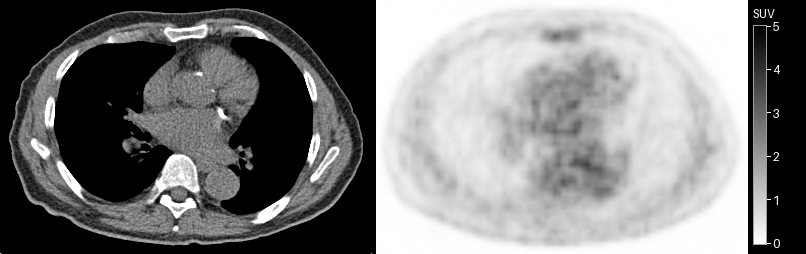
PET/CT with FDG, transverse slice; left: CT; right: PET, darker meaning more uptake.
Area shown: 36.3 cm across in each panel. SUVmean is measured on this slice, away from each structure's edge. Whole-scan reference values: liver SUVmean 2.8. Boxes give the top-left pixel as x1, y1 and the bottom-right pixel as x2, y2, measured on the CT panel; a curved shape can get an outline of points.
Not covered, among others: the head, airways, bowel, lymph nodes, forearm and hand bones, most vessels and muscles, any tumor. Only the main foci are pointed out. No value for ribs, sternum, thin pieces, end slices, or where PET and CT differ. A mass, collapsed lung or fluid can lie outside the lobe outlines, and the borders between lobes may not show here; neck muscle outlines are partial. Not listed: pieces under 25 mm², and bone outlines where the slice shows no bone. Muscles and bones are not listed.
Chest.
Anatomy and uptake:
Left lower lobe: x1=222 y1=133 x2=310 y2=213; SUVmean 0.8, well below the liver
Right lower lobe: x1=58 y1=131 x2=170 y2=201; SUVmean 0.7, well below the liver
Right middle lobe: x1=55 y1=42 x2=173 y2=138; SUVmean 0.6, well below the liver
Left upper lobe: x1=231 y1=37 x2=311 y2=144; SUVmean 0.6, well below the liver
Myocardium: x1=215 y1=68 x2=258 y2=115; SUVmean 1.6, below the liver
Left atrium: x1=155 y1=108 x2=221 y2=153; SUVmean 2.2, below the liver
Right atrium: x1=143 y1=64 x2=171 y2=106; SUVmean 1.8, below the liver
Right ventricle: x1=192 y1=47 x2=241 y2=83; SUVmean 1.8, below the liver
Aorta: x1=206 y1=168 x2=239 y2=200 and x1=172 y1=74 x2=204 y2=103; SUVmean 2.4, similar to the liver